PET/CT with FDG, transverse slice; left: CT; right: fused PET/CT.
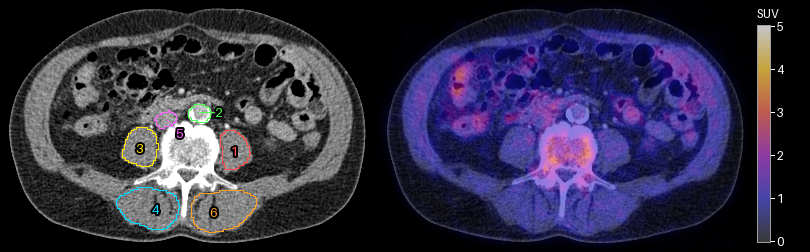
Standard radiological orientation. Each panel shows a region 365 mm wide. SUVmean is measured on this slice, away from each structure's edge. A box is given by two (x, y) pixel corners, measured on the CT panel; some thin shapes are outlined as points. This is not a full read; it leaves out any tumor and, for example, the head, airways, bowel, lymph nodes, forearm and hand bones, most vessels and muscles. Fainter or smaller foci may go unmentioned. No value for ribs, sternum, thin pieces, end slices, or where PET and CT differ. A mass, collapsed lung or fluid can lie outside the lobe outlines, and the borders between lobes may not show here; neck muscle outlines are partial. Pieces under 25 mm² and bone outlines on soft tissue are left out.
Abdominal level.
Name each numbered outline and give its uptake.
1: left psoas, SUVmean about 1.1
2: aorta, SUVmean about 1.2
3: right psoas, SUVmean about 1.0
4: right deep back muscles, SUVmean about 0.9
5: inferior vena cava, SUVmean about 1.6
6: left deep back muscles, SUVmean about 1.0
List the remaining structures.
Vertebra: outline (180, 124) (189, 124) (213, 134) (218, 144) (213, 171) (228, 183) (235, 184) (235, 188) (230, 188) (217, 183) (211, 189) (194, 182) (187, 192) (184, 215) (180, 214) (182, 183) (179, 180) (171, 180) (169, 185) (157, 183) (155, 179) (134, 183) (162, 165) (164, 136) (168, 129); SUVmean about 2.1